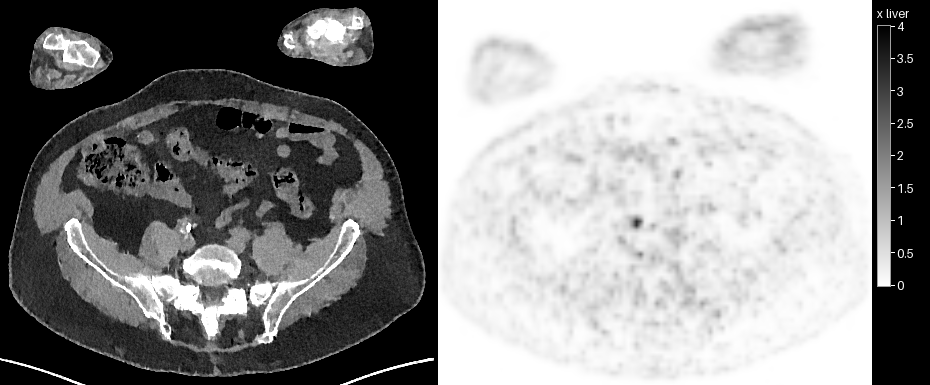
18F-FDG PET/CT, axial view; CT on the left, PET in inverted gray scale on the right.
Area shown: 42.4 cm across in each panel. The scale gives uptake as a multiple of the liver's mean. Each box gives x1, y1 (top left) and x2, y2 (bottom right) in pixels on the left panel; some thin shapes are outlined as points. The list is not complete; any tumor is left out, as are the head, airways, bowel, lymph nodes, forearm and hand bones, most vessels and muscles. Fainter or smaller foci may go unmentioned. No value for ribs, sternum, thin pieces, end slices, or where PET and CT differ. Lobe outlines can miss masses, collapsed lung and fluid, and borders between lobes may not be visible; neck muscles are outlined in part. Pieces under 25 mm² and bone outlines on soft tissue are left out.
Pelvis.
| Structure | Location | Uptake |
|---|---|---|
| left iliac artery | x1=232 y1=227 x2=251 y2=240 | - |
| right iliac artery | x1=175 y1=218 x2=191 y2=234 | - |
| left iliac vein | x1=228 y1=236 x2=245 y2=252 | - |
| right iliac vein | x1=180 y1=235 x2=194 y2=250 | - |
| left deep back muscles | x1=221 y1=321 x2=253 y2=347 | mean uptake 0.3 times the liver's |
| right deep back muscles | x1=174 y1=313 x2=204 y2=346 | mean uptake 0.2 times the liver's |
| left gluteus medius | outline 358,242 364,247 364,267 356,283 314,314 291,324 283,323 289,308 341,267 | mean uptake 0.3 times the liver's |
| right gluteus medius | outline 60,248 68,248 98,278 133,299 145,320 140,323 120,320 78,294 61,274 58,263 | mean uptake 0.3 times the liver's |
| left iliopsoas | x1=252 y1=224 x2=339 y2=280 | mean uptake 0.3 times the liver's |
| right iliopsoas | x1=86 y1=224 x2=177 y2=274 | mean uptake 0.3 times the liver's |
| left ilium | outline 347,220 354,220 360,230 352,249 335,268 289,304 278,321 271,342 259,342 265,331 265,309 279,284 304,280 317,272 335,251 | mean uptake 0.5 times the liver's |
| right ilium | outline 73,217 79,221 86,243 101,263 120,275 146,276 155,297 162,304 163,328 168,337 161,332 154,318 144,314 131,294 113,285 70,248 64,226 | mean uptake 0.5 times the liver's |
| sacrum | x1=152 y1=276 x2=194 y2=305 and x1=249 y1=283 x2=271 y2=305 and x1=230 y1=289 x2=246 y2=303 | mean uptake 0.5 times the liver's |
| vertebra | x1=184 y1=246 x2=241 y2=275 and x1=219 y1=300 x2=241 y2=312 and x1=183 y1=301 x2=201 y2=311 and x1=201 y1=310 x2=215 y2=335 | mean uptake 0.8 times the liver's |
There is increased uptake outside the named organs at x1=195 y1=218 x2=203 y2=227 (peak uptake 3.3 times the liver's mean).